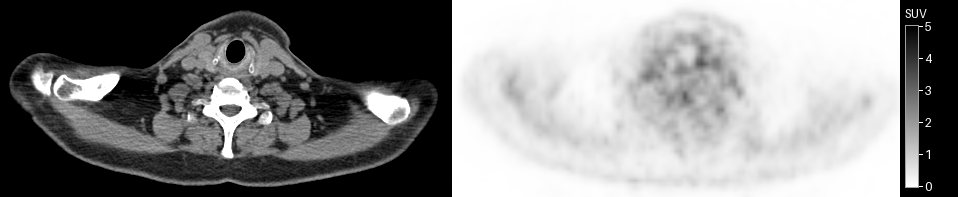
FDG PET/CT, axial slice; left: CT; right: PET, darker meaning more uptake.
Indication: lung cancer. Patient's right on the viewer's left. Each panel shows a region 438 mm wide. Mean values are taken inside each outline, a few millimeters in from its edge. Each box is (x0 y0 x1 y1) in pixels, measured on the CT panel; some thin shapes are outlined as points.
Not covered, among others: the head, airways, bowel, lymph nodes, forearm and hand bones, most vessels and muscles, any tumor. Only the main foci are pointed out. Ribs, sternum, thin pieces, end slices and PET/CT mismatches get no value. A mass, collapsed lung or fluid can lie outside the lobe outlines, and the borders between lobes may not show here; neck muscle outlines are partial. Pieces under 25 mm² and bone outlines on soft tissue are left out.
The slice passes through the lower neck.
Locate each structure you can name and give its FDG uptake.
Left lobe of the thyroid at (256 57 263 70). Right lobe of the thyroid: (203 53 214 72). Left paraspinal muscles (part) (236 123 269 151): mean SUV 1.0. Right paraspinal muscles (part) (190 120 220 148): mean SUV 0.8. The left clavicle is at (365 91 409 122), mean SUV 0.8. The right clavicle is at (54 73 118 99), mean SUV 0.9. The right scapula is at (32 73 50 94). Vertebrae (parts of three levels), (219 78 241 88) and outline 214,86 222,94 240,94 244,90 249,95 248,103 269,106 256,108 255,116 245,117 236,124 230,137 232,157 222,154 225,145 222,124 204,113 203,103 193,103 201,98 210,101 and (261 112 270 123), mean SUV 1.5.